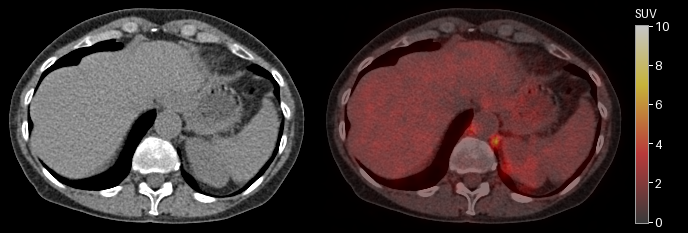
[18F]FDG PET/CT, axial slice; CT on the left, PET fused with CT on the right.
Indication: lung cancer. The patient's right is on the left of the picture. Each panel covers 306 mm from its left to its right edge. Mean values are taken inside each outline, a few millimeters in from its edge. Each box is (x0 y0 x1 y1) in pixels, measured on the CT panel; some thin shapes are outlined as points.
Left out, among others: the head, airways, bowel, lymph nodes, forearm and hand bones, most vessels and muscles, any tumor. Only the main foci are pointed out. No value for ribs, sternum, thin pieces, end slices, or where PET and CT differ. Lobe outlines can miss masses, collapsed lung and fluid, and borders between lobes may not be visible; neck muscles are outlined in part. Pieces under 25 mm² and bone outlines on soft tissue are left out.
Level of the lung bases and upper abdomen.
Left kidney, (186 139 226 185), SUVmean about 2.0. The liver is at (30 40 202 176), SUVmean about 1.8. The left lower lobe is at (250 65 279 98) and (246 148 277 187) and (181 171 197 189). The right lower lobe is at outline 149,111 154,111 154,119 135,146 128,173 117,184 106,189 81,189 59,181 53,175 80,180 109,170 123,153 135,123 and (41 63 60 78), SUVmean about 0.9. The right middle lobe is at outline 104,40 114,40 122,45 114,50 87,53 75,64 61,65 56,62 72,51. Spleen (210 99 279 181): SUVmean about 1.5. Stomach, (175 80 242 133), SUVmean about 1.7. Aorta (153 113 182 138): SUVmean about 1.2. Inferior vena cava: (133 102 149 112). Left deep back muscles (161 191 211 215): SUVmean about 0.7. Right deep back muscles (103 190 149 213): SUVmean about 0.7. Vertebrae (parts of two levels): (138 137 174 153) and (139 170 162 173) and (164 183 171 190) and outline 143,188 149,188 153,191 165,188 171,191 168,195 164,195 158,200 155,205 155,210 157,211 155,215 150,212 152,210 150,197 145,193 139,192. The right ribs are at (75 37 91 47) and (41 57 55 72) and (24 90 32 104) and (22 122 28 141) and (44 170 63 187) and (103 186 121 195). Left ribs at (233 45 252 59) and (272 71 283 85) and (281 103 289 118) and (280 136 285 153) and (244 177 262 193) and (193 193 214 201).
On PET there is increased uptake at (175 136 181 145), in or next to the left kidney (peak SUV 5.8 in this picture).